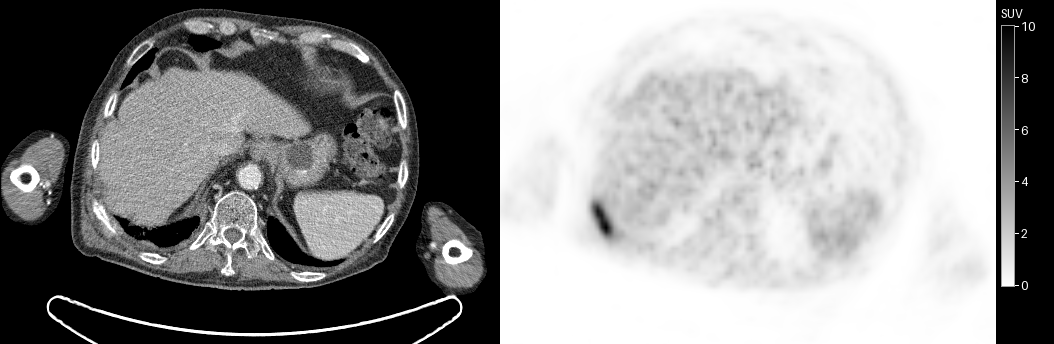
[18F]FDG PET/CT, transverse slice; left: CT; right: PET, darker meaning more uptake.
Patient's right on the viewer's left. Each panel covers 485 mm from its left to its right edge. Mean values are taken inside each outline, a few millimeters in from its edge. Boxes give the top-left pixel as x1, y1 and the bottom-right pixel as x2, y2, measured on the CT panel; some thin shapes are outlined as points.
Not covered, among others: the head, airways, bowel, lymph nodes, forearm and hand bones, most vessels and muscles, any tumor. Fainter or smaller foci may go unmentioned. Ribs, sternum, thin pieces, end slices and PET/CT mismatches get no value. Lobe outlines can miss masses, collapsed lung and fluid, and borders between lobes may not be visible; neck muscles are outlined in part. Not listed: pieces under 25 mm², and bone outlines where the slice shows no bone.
Lower chest and upper abdomen.
On this slice:
- Liver: x1=100 y1=66 x2=310 y2=224; SUVmean about 2.1
- Left lower lobe: outline 269,217 282,225 304,254 324,264 337,263 308,266 281,256 269,241
- Right lower lobe: outline 152,50 154,53 150,64 145,69 141,69 130,82 124,84 132,66
- Right middle lobe: x1=191 y1=36 x2=219 y2=50
- Spleen: x1=294 y1=191 x2=384 y2=259; SUVmean about 2.2
- Stomach: x1=266 y1=134 x2=336 y2=186; SUVmean about 1.3
- Aorta: x1=237 y1=163 x2=262 y2=189; SUVmean about 1.5
- Inferior vena cava: x1=211 y1=140 x2=237 y2=158; SUVmean about 2.4
- Left deep back muscles: x1=235 y1=254 x2=283 y2=278; SUVmean about 1.3
- Right deep back muscles: x1=174 y1=250 x2=223 y2=269; SUVmean about 1.2
- Left humerus: x1=443 y1=240 x2=471 y2=264; SUVmean about 0.4
- Right humerus: x1=10 y1=165 x2=39 y2=191; SUVmean about 0.7
- Vertebrae (parts of two levels): x1=209 y1=191 x2=259 y2=256 and x1=221 y1=253 x2=233 y2=275; SUVmean about 1.7
- Right ribs: x1=128 y1=42 x2=151 y2=64 and x1=105 y1=95 x2=116 y2=116 and x1=92 y1=142 x2=97 y2=166 and x1=95 y1=202 x2=114 y2=230 and x1=191 y1=223 x2=213 y2=248 and x1=142 y1=253 x2=164 y2=263
- Left ribs: x1=394 y1=91 x2=405 y2=128 and x1=398 y1=162 x2=407 y2=185 and x1=375 y1=215 x2=392 y2=240 and x1=253 y1=228 x2=273 y2=258 and x1=292 y1=273 x2=323 y2=280
There is a focus of increased uptake at the edge of a right rib (peak over SUV 10, where the scale ends), at x1=91 y1=200 x2=114 y2=238.